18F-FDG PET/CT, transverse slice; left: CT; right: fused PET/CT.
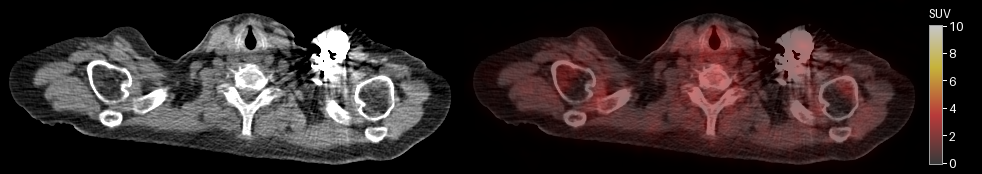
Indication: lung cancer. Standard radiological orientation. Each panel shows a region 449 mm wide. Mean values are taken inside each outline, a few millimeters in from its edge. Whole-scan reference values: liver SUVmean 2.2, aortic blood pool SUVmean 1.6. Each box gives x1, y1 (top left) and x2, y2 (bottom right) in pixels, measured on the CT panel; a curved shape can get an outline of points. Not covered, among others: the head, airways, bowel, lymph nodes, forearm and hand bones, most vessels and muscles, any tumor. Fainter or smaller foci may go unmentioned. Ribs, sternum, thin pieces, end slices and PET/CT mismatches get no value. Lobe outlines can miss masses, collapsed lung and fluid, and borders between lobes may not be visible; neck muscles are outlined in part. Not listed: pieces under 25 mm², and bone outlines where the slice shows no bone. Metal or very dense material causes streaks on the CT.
The slice passes through the lower neck.
The right thyroid lobe is at x1=226 y1=37 x2=232 y2=48. Left deep back muscles (part) x1=254 y1=107 x2=280 y2=133: SUVmean 1.4. Right deep back muscles (part), x1=212 y1=102 x2=239 y2=130, SUVmean 1.4. The left clavicle is at x1=326 y1=101 x2=354 y2=122, SUVmean 1.3. Right clavicle, x1=132 y1=89 x2=166 y2=112, SUVmean 1.7. Left humerus x1=354 y1=75 x2=394 y2=120: SUVmean 0.9. The right humerus is at x1=87 y1=60 x2=130 y2=106, SUVmean 1.1. Left scapula, x1=366 y1=127 x2=386 y2=141, SUVmean 0.9. Right scapula x1=100 y1=106 x2=121 y2=126: SUVmean 1.1. The cervical vertebrae (parts of two levels) are at x1=225 y1=66 x2=273 y2=87 and outline 224,83 233,87 248,103 267,88 257,87 263,83 263,86 273,86 282,93 254,111 249,133 243,133 243,114 225,93 218,90, SUVmean 2.3.